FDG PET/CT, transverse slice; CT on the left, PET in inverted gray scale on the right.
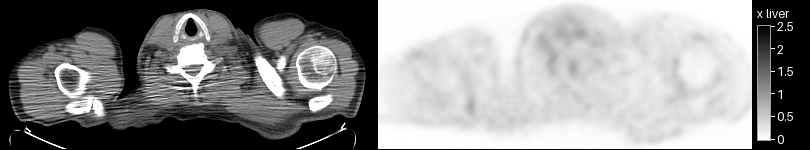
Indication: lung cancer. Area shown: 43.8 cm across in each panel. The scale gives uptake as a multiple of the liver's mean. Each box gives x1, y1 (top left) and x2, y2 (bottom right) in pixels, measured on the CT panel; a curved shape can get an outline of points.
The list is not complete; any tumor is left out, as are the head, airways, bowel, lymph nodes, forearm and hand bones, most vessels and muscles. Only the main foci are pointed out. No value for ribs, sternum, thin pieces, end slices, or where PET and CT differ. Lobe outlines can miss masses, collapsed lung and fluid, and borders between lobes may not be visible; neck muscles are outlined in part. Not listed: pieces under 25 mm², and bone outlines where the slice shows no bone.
Lower neck.
[{"structure": "left deep back muscles (part)", "location": "x1=201 y1=78 x2=222 y2=100", "uptake": "mean uptake 0.4 times the liver's"}, {"structure": "right deep back muscles (part)", "location": "x1=164 y1=79 x2=185 y2=98", "uptake": "mean uptake 0.4 times the liver's"}, {"structure": "left clavicle", "location": "x1=258 y1=59 x2=285 y2=95", "uptake": "mean uptake 0.2 times the liver's"}, {"structure": "right clavicle", "location": "x1=93 y1=99 x2=101 y2=113"}, {"structure": "left humerus", "location": "x1=296 y1=46 x2=335 y2=89", "uptake": "mean uptake 0.1 times the liver's"}, {"structure": "right humerus", "location": "x1=55 y1=63 x2=89 y2=99", "uptake": "mean uptake 0.3 times the liver's"}, {"structure": "left scapula", "location": "x1=309 y1=95 x2=331 y2=110 and x1=277 y1=59 x2=284 y2=68", "uptake": "mean uptake 0.2 times the liver's"}, {"structure": "right scapula", "location": "x1=67 y1=93 x2=93 y2=113", "uptake": "mean uptake 0.3 times the liver's"}, {"structure": "cervical vertebra", "location": "outline 197,51 221,60 200,79 194,95 193,85 179,72 168,71 165,66 175,66 179,62 178,56 189,59"}]